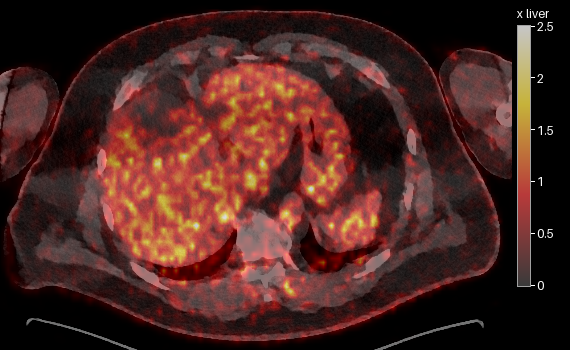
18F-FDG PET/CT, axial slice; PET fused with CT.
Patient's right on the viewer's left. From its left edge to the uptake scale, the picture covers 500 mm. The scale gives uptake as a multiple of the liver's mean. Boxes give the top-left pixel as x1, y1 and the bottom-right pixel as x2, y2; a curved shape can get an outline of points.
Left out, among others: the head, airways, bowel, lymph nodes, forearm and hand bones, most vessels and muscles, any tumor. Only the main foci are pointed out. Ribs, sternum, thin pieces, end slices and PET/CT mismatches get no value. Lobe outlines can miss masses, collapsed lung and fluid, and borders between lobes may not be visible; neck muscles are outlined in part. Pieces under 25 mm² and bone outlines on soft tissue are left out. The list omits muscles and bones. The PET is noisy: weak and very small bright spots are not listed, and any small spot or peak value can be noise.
Lower chest and upper abdomen.
[{"structure": "liver", "location": "x1=104 y1=64 x2=334 y2=264 and x1=187 y1=79 x2=198 y2=94", "uptake": "here 1.0 times the whole liver's mean"}, {"structure": "left lower lobe", "location": "outline 310,230 315,243 330,255 349,255 367,248 372,250 347,261 340,269 316,269 305,260 301,250 302,239", "uptake": "mean uptake 0.5 times the liver's"}, {"structure": "right lower lobe", "location": "outline 233,233 234,243 228,258 211,275 195,280 176,280 159,272 158,268 171,270 206,261 227,243"}, {"structure": "spleen", "location": "x1=318 y1=195 x2=381 y2=247", "uptake": "mean uptake 1.0 times the liver's"}, {"structure": "stomach", "location": "x1=295 y1=106 x2=347 y2=201", "uptake": "mean uptake 0.9 times the liver's; in or next to it: peak over 2.5 x liver, where the scale ends"}, {"structure": "aorta", "location": "x1=279 y1=196 x2=303 y2=223", "uptake": "mean uptake 1.0 times the liver's"}, {"structure": "inferior vena cava", "location": "x1=241 y1=185 x2=248 y2=194"}, {"structure": "portal and splenic vein", "location": "x1=227 y1=155 x2=235 y2=162"}]